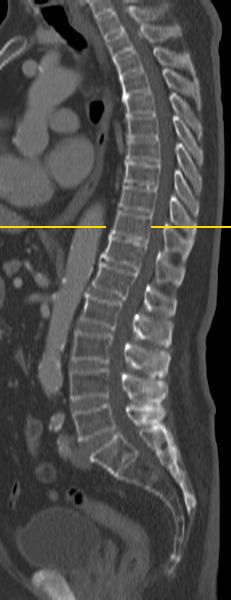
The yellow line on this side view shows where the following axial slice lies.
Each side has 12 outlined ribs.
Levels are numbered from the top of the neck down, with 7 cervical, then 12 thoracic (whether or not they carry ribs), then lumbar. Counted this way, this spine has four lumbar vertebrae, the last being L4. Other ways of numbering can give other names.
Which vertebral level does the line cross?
The line crosses the T10 vertebral body.
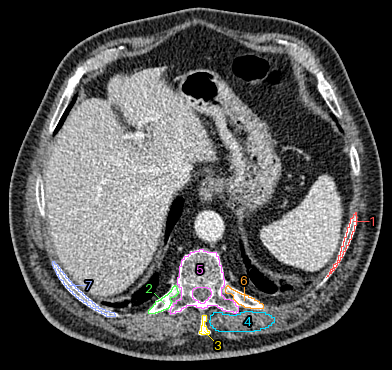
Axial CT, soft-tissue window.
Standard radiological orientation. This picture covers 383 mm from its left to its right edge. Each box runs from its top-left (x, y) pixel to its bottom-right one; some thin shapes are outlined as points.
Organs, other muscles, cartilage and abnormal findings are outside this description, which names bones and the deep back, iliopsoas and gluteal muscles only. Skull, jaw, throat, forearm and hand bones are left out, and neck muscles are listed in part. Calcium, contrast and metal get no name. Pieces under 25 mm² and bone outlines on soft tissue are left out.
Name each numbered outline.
1: left 9th rib
2: right 10th rib
3: T9 vertebra
4: left deep back muscles
5: T10 vertebra
6: left 10th rib
7: right 9th rib
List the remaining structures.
Left 7th rib: (318, 81) to (340, 116)
Left 8th rib: (350, 146) to (359, 171)
Right 7th rib: (50, 86) to (71, 130)
Right 8th rib: (36, 175) to (43, 213)
Right deep back muscles: (130, 311) to (197, 336)